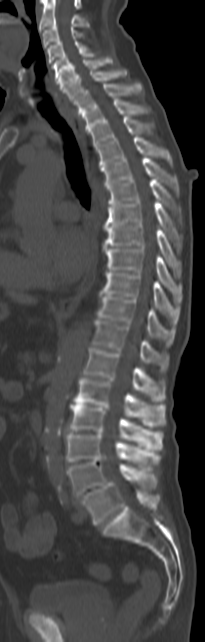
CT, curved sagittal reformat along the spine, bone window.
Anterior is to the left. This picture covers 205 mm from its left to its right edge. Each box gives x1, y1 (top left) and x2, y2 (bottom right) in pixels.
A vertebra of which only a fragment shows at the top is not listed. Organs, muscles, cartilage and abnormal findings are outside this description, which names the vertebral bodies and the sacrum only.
The vertebral bodies shown are:
C2: x1=39 y1=0 x2=55 y2=29 (cut by the top edge)
C3: x1=44 y1=28 x2=58 y2=41
C4: x1=48 y1=44 x2=62 y2=56
C5: x1=55 y1=58 x2=68 y2=70
C6: x1=57 y1=68 x2=75 y2=83
C7: x1=64 y1=80 x2=80 y2=96
T1: x1=76 y1=94 x2=93 y2=110
T2: x1=84 y1=108 x2=101 y2=127
T3: x1=92 y1=124 x2=110 y2=141
T4: x1=99 y1=141 x2=122 y2=163
T5: x1=103 y1=162 x2=130 y2=182
T6: x1=107 y1=180 x2=138 y2=221
T7: x1=120 y1=204 x2=141 y2=221
T8: x1=108 y1=225 x2=142 y2=245
T9: x1=107 y1=249 x2=143 y2=269
T10: x1=105 y1=273 x2=139 y2=296
T11: x1=101 y1=297 x2=135 y2=320
T12: x1=94 y1=324 x2=126 y2=348
L1: x1=86 y1=351 x2=118 y2=377
L2: x1=78 y1=381 x2=109 y2=404
L3: x1=72 y1=405 x2=102 y2=428
L4: x1=68 y1=435 x2=99 y2=458
L5: x1=69 y1=465 x2=102 y2=493
Sacrum and coccyx: x1=102 y1=504 x2=180 y2=623